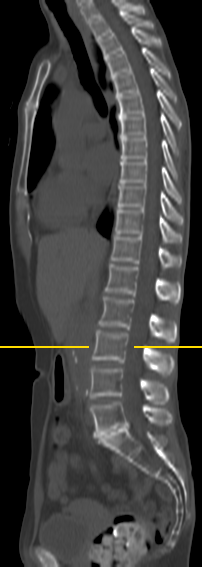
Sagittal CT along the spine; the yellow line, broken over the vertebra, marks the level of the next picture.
The line runs through the body of L3.
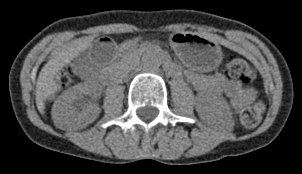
Transverse CT slice, soft-tissue window.
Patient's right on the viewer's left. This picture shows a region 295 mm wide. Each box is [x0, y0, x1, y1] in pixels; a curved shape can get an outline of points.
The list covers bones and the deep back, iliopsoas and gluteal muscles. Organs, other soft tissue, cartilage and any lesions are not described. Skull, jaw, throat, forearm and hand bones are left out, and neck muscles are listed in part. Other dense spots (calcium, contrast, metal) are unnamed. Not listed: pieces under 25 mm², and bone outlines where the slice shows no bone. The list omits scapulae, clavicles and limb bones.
L3: outline 138,75 159,76 165,85 168,111 181,118 193,119 193,123 177,121 172,124 168,121 164,124 158,121 148,127 132,123 125,129 114,123 101,126 128,111 129,87. Left paraspinal muscles at [154, 125, 213, 158]. The right paraspinal muscles are at [77, 130, 142, 158]. Left psoas muscle: [170, 79, 192, 113]. Right psoas muscle at [105, 83, 122, 115].